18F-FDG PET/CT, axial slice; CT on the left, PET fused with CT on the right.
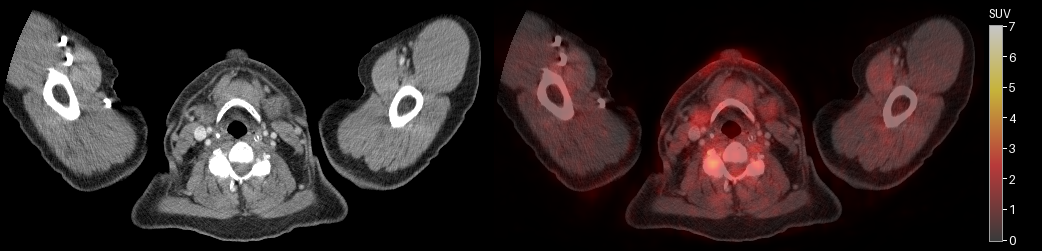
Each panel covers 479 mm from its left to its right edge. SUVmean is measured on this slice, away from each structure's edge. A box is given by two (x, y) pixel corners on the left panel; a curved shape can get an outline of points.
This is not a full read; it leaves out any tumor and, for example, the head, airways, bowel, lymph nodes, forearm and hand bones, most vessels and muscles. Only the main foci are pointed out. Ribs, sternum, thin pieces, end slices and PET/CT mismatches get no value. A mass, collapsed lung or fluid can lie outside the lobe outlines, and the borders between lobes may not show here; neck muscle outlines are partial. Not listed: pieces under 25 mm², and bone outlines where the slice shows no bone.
Level of the middle cervical spine.
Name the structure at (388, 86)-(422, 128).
Left humerus, SUVmean 0.9.
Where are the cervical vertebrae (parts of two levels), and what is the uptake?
At (231, 142)-(251, 161) and outline (218, 149) (227, 159) (231, 171) (240, 178) (247, 176) (254, 166) (266, 159) (268, 168) (258, 169) (240, 181) (230, 172) (227, 175) (215, 174) (209, 164) and (255, 169)-(268, 174); SUVmean 2.2.
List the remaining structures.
Right humerus: (44, 69)-(80, 121); SUVmean 0.9